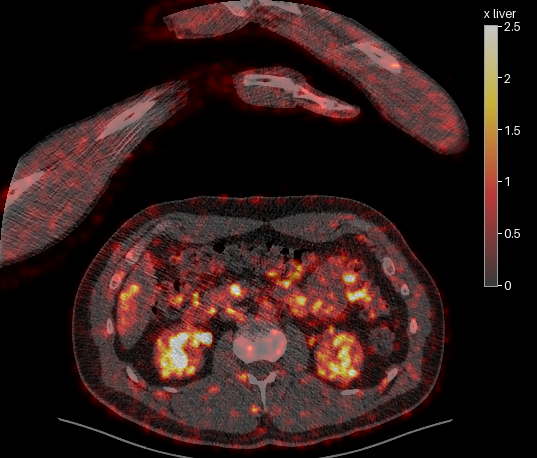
FDG PET/CT, transverse slice; fused image.
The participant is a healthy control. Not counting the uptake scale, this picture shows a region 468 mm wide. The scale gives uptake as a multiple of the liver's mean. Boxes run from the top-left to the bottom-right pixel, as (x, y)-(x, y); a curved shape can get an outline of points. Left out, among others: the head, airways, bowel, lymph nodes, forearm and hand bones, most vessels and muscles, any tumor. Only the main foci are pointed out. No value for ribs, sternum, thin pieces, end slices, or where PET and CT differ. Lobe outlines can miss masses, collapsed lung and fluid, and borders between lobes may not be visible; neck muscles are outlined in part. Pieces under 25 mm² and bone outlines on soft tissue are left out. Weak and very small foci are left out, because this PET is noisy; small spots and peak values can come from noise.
The slice passes through the abdomen.
Left kidney, (313, 328)-(364, 382), about 1.3 x liver. Right kidney, (152, 325)-(205, 379), about 1.7 x liver. The liver is at (116, 253)-(158, 350), mean uptake on this slice 0.6 times the whole liver's mean. Pancreas, (202, 283)-(244, 307), about 0.9 x liver. Aorta, (258, 300)-(277, 319), about 0.7 x liver. IVC at (219, 306)-(241, 321). The left paraspinal muscles are at (269, 381)-(354, 428), about 0.1 x liver. Right paraspinal muscles (172, 385)-(259, 430): about 0.1 x liver. The left psoas muscle is at (284, 329)-(307, 370), about 0.1 x liver. Right psoas muscle, (214, 335)-(236, 374), about 0.1 x liver. Vertebra (234, 329)-(285, 362) and (248, 372)-(274, 402): about 0.4 x liver. Right ribs at (126, 252)-(136, 262) and (109, 275)-(119, 288) and (107, 318)-(113, 333) and (127, 368)-(137, 382) and (164, 388)-(176, 391). Left ribs: (383, 263)-(394, 274) and (401, 284)-(408, 294) and (411, 320)-(416, 331) and (388, 369)-(396, 380) and (341, 389)-(357, 394).
Increased uptake in or close to the left kidney lies at (339, 348)-(345, 356), (342, 358)-(348, 367) and (349, 369)-(355, 375); brightest of these: peak above the display maximum of 2.5 x liver. On PET there is increased uptake at (162, 360)-(166, 366), (168, 333)-(187, 370) and (194, 333)-(211, 345), in or next to the right kidney (brightest of these: peak above the display maximum of 2.5 x liver).